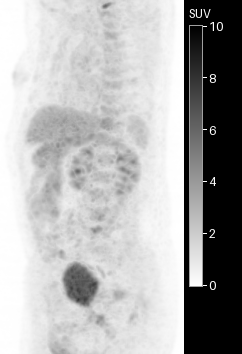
MIP of an FDG PET scan, seen from 60° left of the front (left anterior oblique), from the shoulders to the upper thighs; darker means more uptake.
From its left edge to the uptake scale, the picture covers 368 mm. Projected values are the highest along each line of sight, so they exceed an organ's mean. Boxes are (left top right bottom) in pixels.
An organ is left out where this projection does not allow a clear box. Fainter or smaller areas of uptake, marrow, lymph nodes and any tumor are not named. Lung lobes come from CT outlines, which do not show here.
From top to bottom:
Liver: (22 105 106 167); projected value about SUV 2.9
Spleen: (120 113 149 156); projected value about SUV 1.9
Right kidney: (64 142 96 194); peak SUV 6.0 in this picture
Left kidney: (107 143 142 201); peak SUV 4.9 in this picture
Urinary bladder: (60 262 101 308); peak SUV 7.9 in this picture
A focus of increased uptake lies over the left clavicle, at (101 2 111 9); peak SUV 5.8 in this picture.
Further increased uptake at (65 137 72 143) (peak SUV 4.5 in this picture) lies outside the named organs, though on this projection it may overlap them.